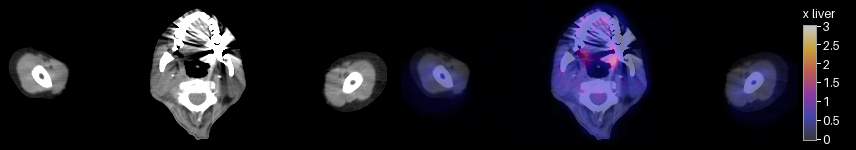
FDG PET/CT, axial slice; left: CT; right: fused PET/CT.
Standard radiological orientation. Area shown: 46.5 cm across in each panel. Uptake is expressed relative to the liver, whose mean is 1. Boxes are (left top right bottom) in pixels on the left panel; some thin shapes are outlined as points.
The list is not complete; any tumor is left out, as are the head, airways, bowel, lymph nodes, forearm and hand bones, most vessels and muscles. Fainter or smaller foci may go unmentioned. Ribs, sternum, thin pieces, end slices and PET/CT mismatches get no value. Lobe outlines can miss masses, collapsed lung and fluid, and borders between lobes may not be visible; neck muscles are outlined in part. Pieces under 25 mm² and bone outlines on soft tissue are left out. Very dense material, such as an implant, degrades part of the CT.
Level of the upper cervical spine.
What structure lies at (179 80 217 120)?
Cervical vertebra, mean uptake 0.7 times the liver's.
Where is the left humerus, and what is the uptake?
At (343 72 362 92); mean uptake 0.5 times the liver's.
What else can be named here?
Right humerus: (33 66 51 87); mean uptake 0.6 times the liver's
Focal uptake at the level of the upper neck, left of the midline, in front of the spine, at (209 56 215 65): peak uptake 1.6 times the liver's mean.